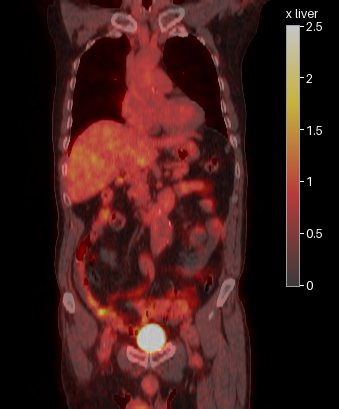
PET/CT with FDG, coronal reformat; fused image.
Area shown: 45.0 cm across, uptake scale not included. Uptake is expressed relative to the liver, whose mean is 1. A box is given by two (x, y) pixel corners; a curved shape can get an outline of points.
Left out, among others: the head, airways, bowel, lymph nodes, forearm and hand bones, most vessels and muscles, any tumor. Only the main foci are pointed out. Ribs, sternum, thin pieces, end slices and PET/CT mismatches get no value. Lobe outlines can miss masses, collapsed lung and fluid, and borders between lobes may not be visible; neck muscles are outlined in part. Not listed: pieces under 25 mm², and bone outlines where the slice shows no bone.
The plane lies in the middle of the trunk.
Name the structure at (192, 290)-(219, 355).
Left iliopsoas, mean uptake 0.3 times the liver's.
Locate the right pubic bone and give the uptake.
At (127, 347)-(147, 367); mean uptake 0.7 times the liver's.
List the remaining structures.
Left ventricle: (156, 100)-(198, 130); mean uptake 0.8 times the liver's
Right upper lobe: (74, 37)-(129, 96); mean uptake 0.2 times the liver's
Urinary bladder: (138, 328)-(163, 349); peak over 2.5 x liver, where the scale ends
Pulmonary artery: (151, 69)-(171, 93); mean uptake 0.7 times the liver's
Right atrium: (121, 94)-(156, 130); mean uptake 0.8 times the liver's
Right iliopsoas: (75, 309)-(96, 349); mean uptake 0.4 times the liver's
Right ribs: (107, 31)-(119, 40) and (86, 41)-(93, 49) and (74, 59)-(79, 68) and (70, 78)-(74, 90) and (67, 100)-(71, 108) and (67, 119)-(71, 127) and (64, 137)-(69, 149) and (62, 162)-(66, 174) and (64, 194)-(69, 202)
Right lower lobe: (104, 116)-(122, 121) and (68, 134)-(77, 152)
Right external iliac or femoral vein: (105, 337)-(112, 358)
Left ribs: (176, 28)-(183, 36) and (198, 37)-(203, 46) and (211, 56)-(217, 65) and (218, 78)-(223, 90) and (220, 100)-(225, 111) and (224, 119)-(230, 127) and (231, 137)-(236, 146) and (236, 162)-(239, 177)
Left ilium: (217, 278)-(234, 305); mean uptake 0.2 times the liver's
Pancreas: (127, 178)-(147, 205) and (171, 162)-(187, 180); mean uptake 0.8 times the liver's
Liver: (67, 122)-(186, 202); here 1.0 times the whole liver's mean
Left upper lobe: (164, 37)-(225, 130); mean uptake 0.2 times the liver's
Left external iliac or femoral artery: (184, 322)-(189, 330)
Left external iliac or femoral vein: outline (181, 328) (185, 328) (188, 337) (188, 346) (191, 350) (191, 355) (193, 358) (189, 358) (187, 355) (186, 343) (180, 336)
Right external iliac or femoral artery: (98, 328)-(109, 358)
Left femoral artery: (195, 353)-(200, 364)
Aorta: (130, 47)-(160, 105) and (151, 212)-(170, 252); mean uptake 0.8 times the liver's
Right clavicle: (111, 16)-(136, 30); mean uptake 0.4 times the liver's
Right ilium: (63, 293)-(74, 311); mean uptake 0.3 times the liver's
Right thyroid lobe: (140, 9)-(146, 21)
Left clavicle: (159, 9)-(183, 30); mean uptake 0.3 times the liver's
Inferior vena cava: (138, 131)-(145, 136)
Stomach: (170, 140)-(199, 161); mean uptake 0.7 times the liver's
Myocardium: outline (168, 97) (191, 97) (192, 100) (202, 106) (205, 118) (197, 130) (194, 130) (193, 133) (166, 133) (165, 130) (162, 130) (160, 125) (157, 124) (156, 116) (159, 116) (161, 121) (168, 125) (169, 128) (178, 128) (179, 131) (191, 128) (199, 118) (198, 109) (191, 105) (190, 102) (167, 102)
Right middle lobe: (72, 87)-(125, 133); mean uptake 0.2 times the liver's
Left pubic bone: (149, 343)-(174, 367); mean uptake 0.5 times the liver's
Portal and splenic vein: (121, 165)-(146, 177) and (164, 172)-(169, 177)